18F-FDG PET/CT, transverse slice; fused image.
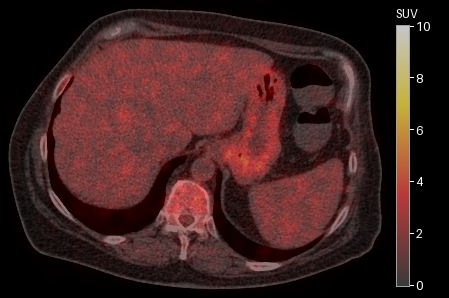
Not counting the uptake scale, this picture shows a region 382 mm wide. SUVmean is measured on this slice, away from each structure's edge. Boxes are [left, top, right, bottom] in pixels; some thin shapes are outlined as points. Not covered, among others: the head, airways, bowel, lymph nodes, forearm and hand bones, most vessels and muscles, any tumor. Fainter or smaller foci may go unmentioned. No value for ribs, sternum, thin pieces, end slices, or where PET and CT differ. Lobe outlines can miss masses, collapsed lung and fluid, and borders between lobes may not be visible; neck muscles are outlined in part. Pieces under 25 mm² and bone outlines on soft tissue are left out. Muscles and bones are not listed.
Level of the lung bases and upper abdomen.
Structures:
- Liver: [52, 39, 273, 208]; mean SUV 1.9
- Lower lobe of the left lung: outline 217,187 220,214 238,235 255,246 290,252 316,242 304,251 280,260 258,260 241,254 224,238 215,223
- Lower lobe of the right lung: outline 49,127 53,139 51,161 57,180 78,203 92,209 107,212 136,209 149,197 164,167 182,158 168,173 162,205 150,222 134,231 109,234 87,226 72,214 52,188 47,161 and [54, 99, 59, 114]; mean SUV 0.8
- Spleen: [249, 158, 342, 248]; mean SUV 1.8
- Stomach with its contents: [208, 70, 285, 183]; mean SUV 2.6; in or next to it: SUV up to 4.6 here
- Aorta: [191, 156, 214, 180]; mean SUV 1.4
- IVC: [161, 141, 179, 155]; mean SUV 1.5